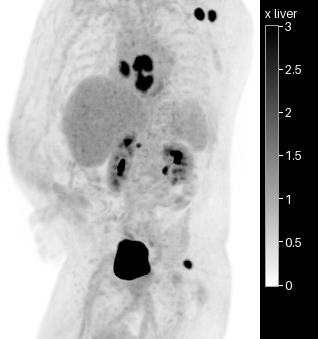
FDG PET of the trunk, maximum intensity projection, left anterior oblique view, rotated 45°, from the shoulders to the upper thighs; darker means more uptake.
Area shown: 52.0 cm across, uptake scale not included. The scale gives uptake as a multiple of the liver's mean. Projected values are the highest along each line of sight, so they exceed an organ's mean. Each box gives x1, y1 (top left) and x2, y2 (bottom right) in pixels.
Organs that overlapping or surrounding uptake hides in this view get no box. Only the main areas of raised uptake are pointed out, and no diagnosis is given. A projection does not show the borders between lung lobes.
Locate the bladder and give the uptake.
At x1=111 y1=242 x2=153 y2=282; peak above the display maximum of 3 x liver.
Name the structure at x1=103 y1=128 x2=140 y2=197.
Right kidney, peak above the display maximum of 3 x liver.
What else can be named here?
Left kidney: x1=156 y1=142 x2=194 y2=189; peak above the display maximum of 3 x liver
Liver: x1=58 y1=76 x2=159 y2=176; around 1.2 on the scale as projected
Spleen: x1=161 y1=95 x2=209 y2=158; around 0.9 on the scale as projected
A focus of increased uptake lies in the lower neck or upper chest, left of the midline, at x1=192 y1=7 x2=205 y2=21; peak above the display maximum of 3 x liver. There is a focus of increased uptake at the level of the lower neck or upper chest, 15 cm left of the midline (peak above the display maximum of 3 x liver), at x1=206 y1=9 x2=218 y2=23. A focus of increased uptake lies over the left gluteus medius, at x1=182 y1=260 x2=192 y2=269; peak above the display maximum of 3 x liver. Increased uptake in the chest, near the midline covers x1=131 y1=53 x2=154 y2=94 (peak above the display maximum of 3 x liver). There is a focus of increased uptake in the right lung field, in or next to the upper lobe of the right lung (peak above the display maximum of 3 x liver), at x1=118 y1=59 x2=132 y2=78.
There is also increased uptake at x1=117 y1=239 x2=146 y2=248 on this projection (peak above the display maximum of 3 x liver).